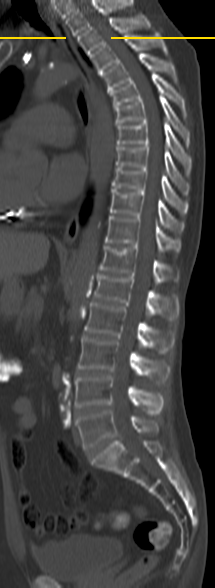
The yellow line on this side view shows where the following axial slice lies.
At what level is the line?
The line runs through the body of T2.
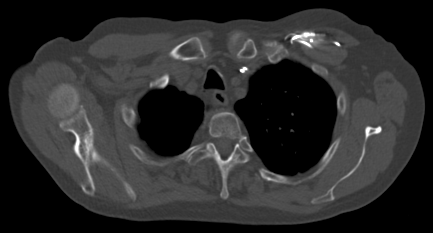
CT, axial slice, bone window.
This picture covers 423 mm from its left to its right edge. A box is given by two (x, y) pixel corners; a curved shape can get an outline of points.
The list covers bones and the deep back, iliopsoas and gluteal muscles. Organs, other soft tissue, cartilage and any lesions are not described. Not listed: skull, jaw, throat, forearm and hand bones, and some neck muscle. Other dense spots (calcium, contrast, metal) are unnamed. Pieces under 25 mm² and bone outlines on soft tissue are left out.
T2 at (209, 113)-(240, 138). Part of T3: outline (210, 142) (222, 161) (229, 158) (236, 144) (249, 156) (248, 161) (236, 163) (226, 174) (226, 198) (221, 197) (222, 174) (212, 156) (189, 163) (190, 156) (196, 151) (206, 150). Left rib 1: (265, 42)-(292, 63). Left rib 2 at (312, 65)-(326, 75). Left rib 3: (338, 93)-(345, 113) and (241, 136)-(252, 151). Left rib 4 at outline (338, 139) (331, 158) (314, 177) (293, 184) (273, 181) (260, 174) (262, 169) (293, 182) (308, 178) (321, 166) (324, 154). The right rib 1 is at (150, 71)-(168, 87). The right rib 2 is at (122, 107)-(135, 127). The right rib 3 is at outline (130, 145) (137, 147) (156, 162) (168, 161) (195, 146) (202, 145) (202, 147) (188, 157) (169, 161) (161, 166) (142, 161) (133, 152). The sternum is at (232, 33)-(242, 44). Left clavicle: (237, 38)-(257, 58). Right clavicle: (166, 38)-(205, 60). Right humerus: (47, 83)-(82, 120). The left scapula is at outline (366, 126) (380, 126) (381, 131) (366, 140) (365, 151) (358, 166) (336, 185) (332, 199) (313, 201) (356, 164) (362, 152). Right scapula at outline (82, 106) (95, 130) (98, 151) (123, 177) (133, 191) (134, 199) (112, 171) (102, 164) (91, 168) (93, 193) (83, 189) (87, 178) (72, 150) (75, 136) (59, 125) (61, 120) (71, 117). Left paraspinal muscles at (230, 165)-(261, 195). Right paraspinal muscles at (184, 159)-(218, 192).